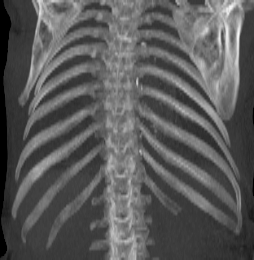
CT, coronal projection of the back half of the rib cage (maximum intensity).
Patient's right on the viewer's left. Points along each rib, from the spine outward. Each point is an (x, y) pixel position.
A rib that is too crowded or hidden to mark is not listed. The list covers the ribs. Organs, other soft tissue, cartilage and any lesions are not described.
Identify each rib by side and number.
Right 3rd rib: (101, 2)
Right 4th rib: (98, 15) (76, 20)
Right 5th rib: (95, 31) (73, 36) (50, 57)
Right 6th rib: (93, 50) (71, 52) (49, 68)
Right 7th rib: (91, 66) (70, 74) (48, 87)
Right 8th rib: (90, 88) (69, 95) (48, 107)
Right 9th rib: (90, 110) (70, 122) (50, 133)
Right 10th rib: (91, 129) (71, 144) (51, 158)
Right 11th rib: (93, 153) (72, 170) (52, 191)
Right 12th rib: (93, 183) (73, 206) (54, 228)
Left 1st rib: (179, 5)
Left 3rd rib: (160, 2)
Left 4th rib: (156, 15) (174, 26)
Left 5th rib: (153, 33) (173, 40)
Left 6th rib: (151, 51) (171, 58) (191, 70)
Left 7th rib: (149, 68) (169, 78) (190, 92)
Left 8th rib: (148, 91) (169, 100) (190, 114)
Left 9th rib: (149, 113) (170, 129) (192, 141)
Left 10th rib: (150, 137) (172, 157) (193, 170)
Left 11th rib: (151, 160) (173, 180) (194, 196)
Left 12th rib: (152, 185) (174, 207)